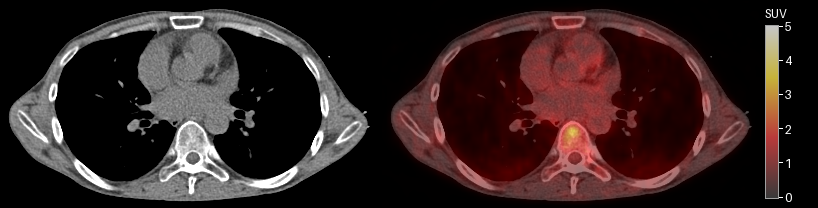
FDG PET/CT, axial slice; left: CT; right: fused PET/CT.
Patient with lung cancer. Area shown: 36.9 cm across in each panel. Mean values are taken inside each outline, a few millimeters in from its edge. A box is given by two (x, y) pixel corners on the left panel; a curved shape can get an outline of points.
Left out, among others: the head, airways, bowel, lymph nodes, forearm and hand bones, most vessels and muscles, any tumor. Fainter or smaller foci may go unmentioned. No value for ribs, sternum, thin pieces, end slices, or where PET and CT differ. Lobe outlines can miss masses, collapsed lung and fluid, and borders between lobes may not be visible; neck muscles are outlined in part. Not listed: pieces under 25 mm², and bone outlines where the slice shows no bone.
The slice passes through the chest.
Anatomy and uptake:
- Left lower lobe: (214, 114)-(316, 169) and (249, 160)-(259, 167); SUVmean about 0.5
- Right lower lobe: (65, 122)-(174, 181); SUVmean about 0.6
- Right middle lobe: (55, 32)-(150, 133); SUVmean about 0.5
- Left upper lobe: (219, 29)-(319, 128); SUVmean about 0.5
- Right upper lobe: (142, 32)-(153, 36)
- Left atrium: (157, 85)-(211, 117); SUVmean about 1.0
- Right atrium: (137, 45)-(168, 88); SUVmean about 1.0
- Right ventricle: (186, 34)-(219, 62); SUVmean about 0.9
- Aorta: (171, 58)-(201, 81) and (205, 112)-(228, 134); SUVmean about 1.0
- Left deep back muscles: (197, 175)-(233, 196); SUVmean about 0.6
- Right deep back muscles: (148, 175)-(187, 196); SUVmean about 0.6
- Left scapula: (337, 123)-(357, 142)
- Right scapula: (19, 111)-(46, 141)
- Sternum: (170, 16)-(202, 28)
- Vertebrae (parts of two levels): (160, 122)-(228, 181) and (189, 176)-(195, 192); SUVmean about 2.0
- Right ribs: (60, 48)-(76, 65) and (49, 85)-(56, 101) and (52, 118)-(62, 142) and outline (75, 160) (82, 163) (89, 171) (113, 188) (102, 187) (86, 178) (84, 174) (78, 171)
- Left ribs: (305, 58)-(319, 79) and (320, 95)-(327, 116) and (311, 132)-(322, 154) and (210, 147)-(220, 161) and outline (292, 168) (296, 169) (295, 173) (287, 181) (273, 187) (257, 187) (243, 181) (252, 181) (253, 183) (259, 180) (273, 179)